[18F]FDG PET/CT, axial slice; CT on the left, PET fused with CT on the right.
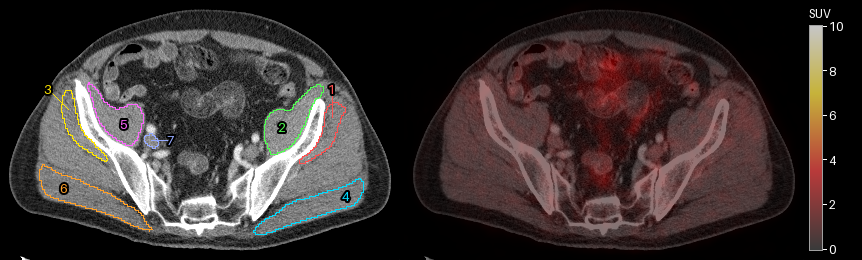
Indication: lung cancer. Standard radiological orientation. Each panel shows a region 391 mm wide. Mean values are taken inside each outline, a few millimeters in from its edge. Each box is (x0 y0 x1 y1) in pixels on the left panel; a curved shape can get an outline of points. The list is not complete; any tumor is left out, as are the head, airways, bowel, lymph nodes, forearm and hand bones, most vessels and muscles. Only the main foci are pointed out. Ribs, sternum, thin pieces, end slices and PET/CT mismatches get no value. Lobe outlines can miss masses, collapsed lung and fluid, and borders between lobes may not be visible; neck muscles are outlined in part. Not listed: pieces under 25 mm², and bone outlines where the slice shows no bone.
The slice passes through the pelvis.
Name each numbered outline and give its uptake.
1: left gluteus minimus, SUVmean 1.1
2: left iliopsoas, SUVmean 0.8
3: right gluteus minimus, SUVmean 0.9
4: left gluteus maximus, SUVmean 0.6
5: right iliopsoas, SUVmean 0.8
6: right gluteus maximus, SUVmean 0.7
7: right iliac vein
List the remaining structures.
Left iliac artery: (252 133 258 141)
Right iliac artery: (145 124 155 132)
Left iliac vein: (244 142 260 158)
Left deep back muscles: (218 229 228 234)
Left gluteus medius: (282 110 360 197); SUVmean 0.8
Right gluteus medius: outline 52,101 58,102 67,137 85,155 111,170 117,176 117,185 101,185 84,175 42,163 42,119; SUVmean 0.7
Left ilium: outline 316,99 321,99 325,106 315,145 289,167 274,198 253,220 249,213 255,170 295,143 306,128; SUVmean 0.9
Right ilium: outline 76,81 91,99 101,129 131,149 143,162 149,189 148,208 143,211 122,183 113,159 85,134 76,100; SUVmean 0.8
Sacrum: (149 167 252 234); SUVmean 0.7